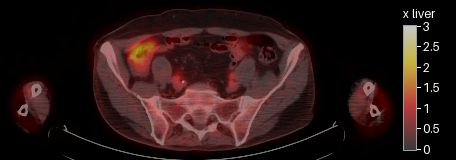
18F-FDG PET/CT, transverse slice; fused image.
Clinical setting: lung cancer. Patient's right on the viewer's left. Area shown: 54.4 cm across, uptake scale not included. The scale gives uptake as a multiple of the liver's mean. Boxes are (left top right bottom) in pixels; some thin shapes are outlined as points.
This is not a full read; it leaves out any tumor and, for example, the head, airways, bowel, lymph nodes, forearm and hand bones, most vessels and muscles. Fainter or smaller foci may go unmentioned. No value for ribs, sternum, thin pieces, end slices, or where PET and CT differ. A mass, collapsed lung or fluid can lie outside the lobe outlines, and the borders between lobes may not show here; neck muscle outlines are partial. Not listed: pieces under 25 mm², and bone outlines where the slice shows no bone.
Pelvic level.
| Structure | Location | Uptake |
|---|---|---|
| left iliac artery | (228 74 233 77) | - |
| right iliac artery | (171 76 177 81) | - |
| left iliac vein | (227 82 238 91) | - |
| right iliac vein | (173 80 181 90) | - |
| left paraspinal muscles | (205 130 230 144) | about 0.4 x liver |
| right paraspinal muscles | (168 129 195 144) | about 0.5 x liver |
| left gluteus maximus | (252 119 276 135) | - |
| right gluteus maximus | (131 125 148 136) | - |
| left gluteus medius | outline 303,62 306,64 306,78 296,98 265,122 255,125 255,119 265,103 286,84 | about 0.2 x liver |
| right gluteus medius | outline 99,67 102,67 120,89 144,112 148,119 148,126 138,124 114,107 100,78 | about 0.3 x liver |
| right gluteus minimus | (103 60 113 77) | - |
| left iliopsoas muscle | outline 287,49 289,49 289,56 284,74 274,85 258,95 251,95 248,91 249,87 233,77 235,68 247,59 254,64 256,80 268,73 277,74 | about 0.2 x liver |
| right iliopsoas muscle | (134 58 171 96) and (119 63 127 80) | about 0.3 x liver |
| left iliac bone | outline 299,44 302,48 293,68 281,85 260,105 244,141 236,145 231,123 241,112 243,97 260,99 278,85 287,71 293,49 | about 0.5 x liver |
| right iliac bone | outline 107,42 112,48 118,72 127,88 146,99 156,97 156,106 167,123 162,144 157,142 151,134 151,123 141,101 124,88 101,52 101,46 | about 0.6 x liver |
| sacrum | (157 89 242 138) | about 0.6 x liver |